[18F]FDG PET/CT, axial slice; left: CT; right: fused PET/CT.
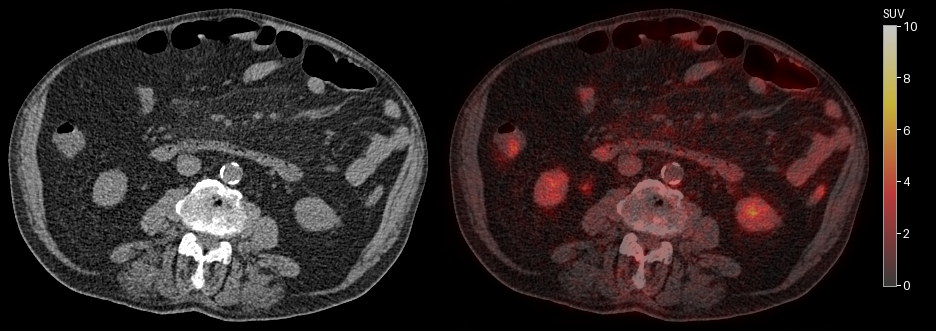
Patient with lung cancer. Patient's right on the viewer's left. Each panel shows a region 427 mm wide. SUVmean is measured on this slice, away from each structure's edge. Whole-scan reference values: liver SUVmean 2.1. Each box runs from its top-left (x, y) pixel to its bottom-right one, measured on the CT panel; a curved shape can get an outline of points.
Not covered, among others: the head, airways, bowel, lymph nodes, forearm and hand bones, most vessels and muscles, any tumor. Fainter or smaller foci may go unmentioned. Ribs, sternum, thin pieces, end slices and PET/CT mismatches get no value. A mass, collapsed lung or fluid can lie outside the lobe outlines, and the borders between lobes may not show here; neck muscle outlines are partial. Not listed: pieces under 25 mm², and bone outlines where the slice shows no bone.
Abdomen.
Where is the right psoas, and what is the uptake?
At (144, 190) to (179, 232); SUVmean about 1.1.
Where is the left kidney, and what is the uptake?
At (294, 196) to (336, 229); SUVmean about 3.2, above the liver.
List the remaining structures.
Right deep back muscles: (123, 250) to (190, 297); SUVmean about 0.6
Inferior vena cava: (177, 155) to (200, 175); SUVmean about 1.6, below the liver
Right kidney: (92, 170) to (127, 206); SUVmean about 2.9, above the liver
Left deep back muscles: (208, 263) to (277, 305); SUVmean about 0.6
Left psoas: (245, 206) to (276, 249); SUVmean about 1.0
Aorta: (220, 163) to (242, 183); SUVmean about 1.3, below the liver
Vertebrae (parts of two levels): outline (205, 180) (217, 181) (223, 187) (237, 190) (240, 193) (239, 199) (236, 194) (223, 194) (215, 199) (217, 196) (211, 190) (217, 190) (217, 186) (206, 186) (189, 195) (197, 183) and (177, 200) to (184, 212) and (189, 218) to (230, 234) and (178, 232) to (194, 252) and (221, 241) to (231, 263) and (186, 243) to (204, 286) and (208, 249) to (222, 262)
Increased uptake in or close to the left kidney lies at (305, 205) to (316, 216); peak SUV 5.6 in this picture.